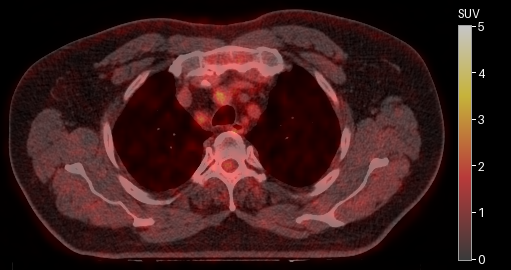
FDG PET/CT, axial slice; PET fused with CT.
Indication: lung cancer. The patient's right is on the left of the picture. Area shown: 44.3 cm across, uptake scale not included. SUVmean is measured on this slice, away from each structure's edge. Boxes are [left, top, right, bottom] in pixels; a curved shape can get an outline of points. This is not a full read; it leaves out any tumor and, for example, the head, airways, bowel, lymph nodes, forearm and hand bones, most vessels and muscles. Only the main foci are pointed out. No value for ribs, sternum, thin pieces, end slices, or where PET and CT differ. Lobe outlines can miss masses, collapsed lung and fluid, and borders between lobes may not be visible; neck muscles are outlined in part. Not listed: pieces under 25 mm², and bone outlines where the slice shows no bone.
Chest.
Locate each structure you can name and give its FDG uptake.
Outlined structures:
- Left upper lobe: [247, 68, 338, 185]; SUVmean about 0.5
- Right upper lobe: [115, 74, 209, 190]; SUVmean about 0.5
- Left deep back muscles: [236, 179, 268, 207]; SUVmean about 0.8
- Right deep back muscles: [192, 179, 226, 210]; SUVmean about 0.7
- Right clavicle: [201, 79, 209, 85]
- Left scapula: outline 375,158 386,158 387,163 375,168 362,188 336,208 334,215 342,224 331,225 315,219 297,220 304,214 324,214 345,199 360,186 370,162
- Right scapula: outline 74,163 82,165 98,193 111,201 121,202 133,215 151,218 153,222 133,224 131,216 120,205 110,203 94,193 80,174 65,168 66,165
- Sternum: [201, 45, 258, 74]
- Vertebrae (parts of two levels): [215, 133, 240, 144] and outline 242,145 245,151 243,162 260,176 260,181 246,175 234,183 232,210 229,186 225,182 218,176 210,176 205,184 201,184 199,179 215,162 216,151 232,150; SUVmean about 1.4
- Right ribs: [169, 56, 183, 76] and [124, 73, 148, 99] and [104, 126, 117, 167] and [193, 149, 211, 181] and outline 121,177 128,180 138,190 148,194 152,199 175,198 165,204 141,201 125,189
- Left ribs: [267, 48, 285, 72] and [316, 74, 337, 102] and [341, 130, 349, 159] and [249, 148, 260, 168] and [309, 171, 337, 195] and [260, 173, 265, 179]